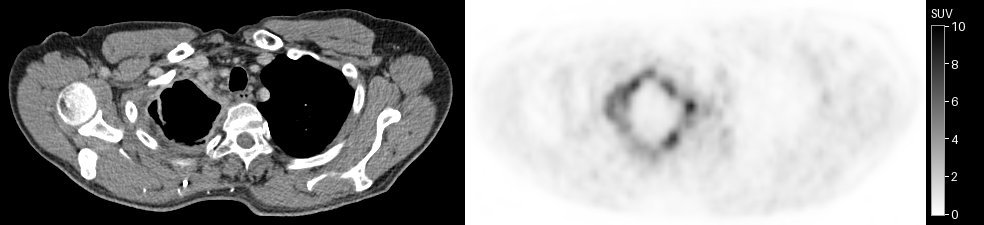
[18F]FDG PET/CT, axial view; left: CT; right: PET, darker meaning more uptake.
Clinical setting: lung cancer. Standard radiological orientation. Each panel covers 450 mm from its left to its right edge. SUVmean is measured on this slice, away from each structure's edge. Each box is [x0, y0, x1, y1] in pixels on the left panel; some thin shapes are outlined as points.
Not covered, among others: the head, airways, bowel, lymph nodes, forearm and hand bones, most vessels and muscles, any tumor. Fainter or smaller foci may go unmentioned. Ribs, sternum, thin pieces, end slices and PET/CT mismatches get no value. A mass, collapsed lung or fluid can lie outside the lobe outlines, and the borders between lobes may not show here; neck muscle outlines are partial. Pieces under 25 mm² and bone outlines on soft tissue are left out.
Thoracic level.
| Structure | Location | Uptake |
|---|---|---|
| upper lobe of the left lung | [257, 56, 352, 156] | mean SUV 0.4 |
| upper lobe of the right lung | [165, 127, 187, 144] and [162, 113, 167, 124] | - |
| left paraspinal muscles | [251, 156, 282, 182] | mean SUV 0.8 |
| right paraspinal muscles | [207, 154, 242, 181] | mean SUV 0.9 |
| left clavicle | [254, 31, 282, 48] | mean SUV 0.5 |
| right clavicle | [167, 43, 193, 62] | mean SUV 1.1 |
| right humerus | [57, 82, 98, 127] | mean SUV 0.4 |
| left scapula | outline 388,107 397,110 400,117 383,129 380,145 366,163 365,174 370,184 355,190 351,182 342,179 321,179 310,190 309,181 322,174 345,173 358,163 371,148 378,115 | mean SUV 1.0 |
| right scapula | [78, 109, 123, 142] and [77, 148, 97, 178] | mean SUV 0.9 |
| vertebrae (parts of two levels) | [223, 103, 261, 132] and outline 256,128 261,128 262,138 272,152 257,153 247,166 233,150 214,158 217,146 231,131 239,131 235,142 240,148 252,148 256,140 248,130 | mean SUV 2.2 |
| right ribs | [148, 71, 175, 85] and [126, 102, 136, 121] and [137, 131, 156, 147] and [206, 136, 220, 153] | - |
| left ribs | [288, 49, 319, 59] and [344, 65, 356, 78] and [354, 88, 363, 112] and [264, 124, 269, 137] and outline 337,145 341,145 335,155 324,162 306,167 290,166 296,160 309,159 327,153 | - |
An area of increased uptake lies in the chest, right of the midline, covering [138, 67, 234, 160]; SUV up to 8.6 here.